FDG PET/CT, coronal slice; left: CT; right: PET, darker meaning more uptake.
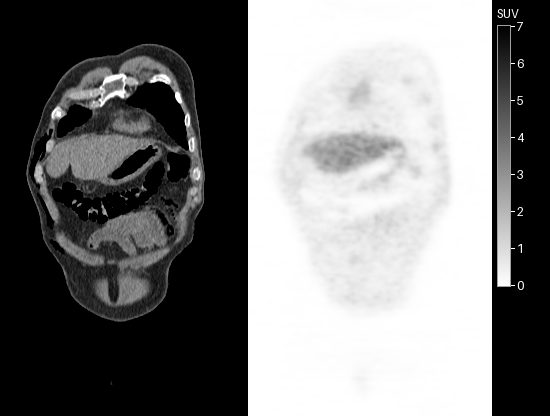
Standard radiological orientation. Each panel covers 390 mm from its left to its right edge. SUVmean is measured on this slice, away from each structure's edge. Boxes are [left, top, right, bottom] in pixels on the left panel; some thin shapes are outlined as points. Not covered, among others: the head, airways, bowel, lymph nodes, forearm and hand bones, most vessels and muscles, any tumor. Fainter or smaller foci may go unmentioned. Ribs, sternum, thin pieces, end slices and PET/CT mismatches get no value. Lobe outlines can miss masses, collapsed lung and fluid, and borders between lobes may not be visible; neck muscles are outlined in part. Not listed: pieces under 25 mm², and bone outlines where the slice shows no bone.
The plane lies in the front part of the trunk.
[{"structure": "liver", "location": "[46, 135, 151, 179]", "uptake": "SUVmean 2.2"}, {"structure": "right middle lobe", "location": "[58, 107, 90, 136]"}, {"structure": "left upper lobe", "location": "[128, 82, 187, 147]", "uptake": "SUVmean 0.3, well below the liver"}, {"structure": "stomach", "location": "[97, 144, 160, 185]", "uptake": "SUVmean 0.8, well below the liver"}, {"structure": "myocardium", "location": "[144, 120, 149, 126]"}, {"structure": "right ventricle", "location": "[115, 118, 143, 134]"}, {"structure": "sternum", "location": "[99, 73, 125, 106]"}, {"structure": "right rib", "location": "[51, 109, 56, 117]"}, {"structure": "left ribs", "location": "[154, 75, 169, 83] and [174, 94, 180, 102] and [184, 114, 189, 126] and [189, 139, 192, 149] and [193, 167, 199, 177]"}]